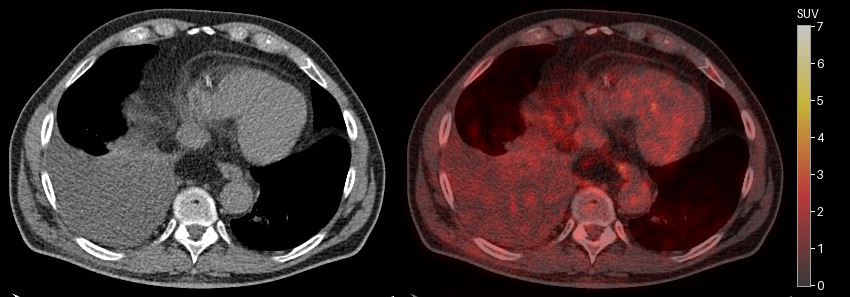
PET/CT with FDG, axial view; left: CT; right: fused PET/CT.
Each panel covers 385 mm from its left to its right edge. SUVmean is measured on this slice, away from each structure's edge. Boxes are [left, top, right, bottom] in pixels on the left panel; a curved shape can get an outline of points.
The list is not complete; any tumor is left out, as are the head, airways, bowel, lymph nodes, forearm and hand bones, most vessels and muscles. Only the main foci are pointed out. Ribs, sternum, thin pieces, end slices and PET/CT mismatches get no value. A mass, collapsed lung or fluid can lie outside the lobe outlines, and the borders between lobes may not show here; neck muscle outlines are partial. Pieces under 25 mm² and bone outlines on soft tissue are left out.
Thoracic level.
| Structure | Location | Uptake |
|---|---|---|
| left upper lobe | [311, 82, 344, 128] | SUVmean about 0.3 |
| myocardium | [233, 83, 307, 162] | SUVmean about 1.4 |
| right atrium | [176, 86, 218, 127] | SUVmean about 1.2 |
| left ventricle | [245, 94, 298, 145] | SUVmean about 1.6 |
| right ventricle | [210, 66, 283, 118] | SUVmean about 1.4 |
| aorta | [219, 182, 252, 213] | SUVmean about 1.5 |
| inferior vena cava | [176, 123, 207, 148] | SUVmean about 1.6 |
| left deep back muscles | [199, 248, 258, 273] | SUVmean about 0.8 |
| right deep back muscles | [136, 245, 189, 270] | SUVmean about 1.0 |
| sternum | [192, 27, 212, 34] | - |
| vertebrae (parts of two levels) | [176, 226, 187, 236] and [204, 228, 217, 238] and outline 176,234 193,242 212,239 216,236 217,239 207,245 193,261 187,246 174,238 | - |
| right ribs | [67, 60, 92, 85] and [42, 115, 52, 145] and [42, 174, 55, 208] and [155, 219, 175, 243] and outline 77,239 86,240 99,248 123,256 116,259 101,258 85,250 | - |
| left ribs | [302, 59, 326, 88] and [344, 111, 355, 139] and [344, 169, 354, 198] and [217, 222, 228, 241] and outline 316,236 321,236 320,241 300,255 284,261 273,258 286,256 293,249 | - |